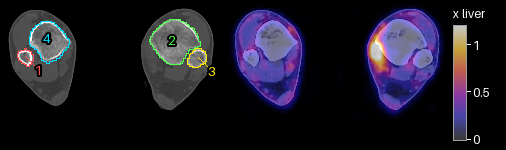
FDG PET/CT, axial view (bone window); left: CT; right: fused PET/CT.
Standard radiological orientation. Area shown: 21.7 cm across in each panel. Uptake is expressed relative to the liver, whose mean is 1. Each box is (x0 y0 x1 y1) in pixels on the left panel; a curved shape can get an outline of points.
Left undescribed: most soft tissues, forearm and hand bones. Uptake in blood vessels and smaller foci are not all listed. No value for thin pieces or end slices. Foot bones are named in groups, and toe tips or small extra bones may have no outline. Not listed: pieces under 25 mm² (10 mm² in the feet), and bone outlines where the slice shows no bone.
Lower legs.
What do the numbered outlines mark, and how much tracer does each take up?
1: right fibula
2: left tibia, mean uptake 0.1 times the liver's
3: left fibula, mean uptake 0.1 times the liver's
4: right tibia, mean uptake 0.1 times the liver's
A focus of increased uptake lies in the left lower leg, next to the left tibia, at (143 35 158 68); peak above 1.2 times the liver's mean, the top of the scale. A blood vessel, other physiologic uptake, inflammation or a lesion can look like this.